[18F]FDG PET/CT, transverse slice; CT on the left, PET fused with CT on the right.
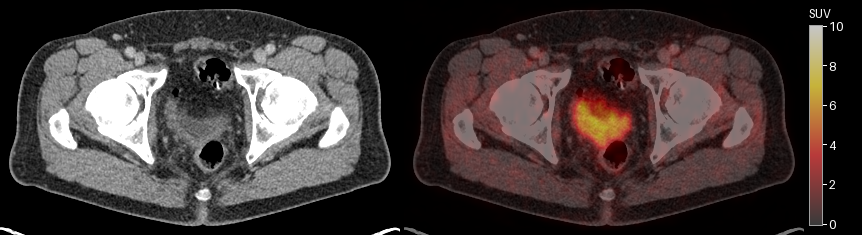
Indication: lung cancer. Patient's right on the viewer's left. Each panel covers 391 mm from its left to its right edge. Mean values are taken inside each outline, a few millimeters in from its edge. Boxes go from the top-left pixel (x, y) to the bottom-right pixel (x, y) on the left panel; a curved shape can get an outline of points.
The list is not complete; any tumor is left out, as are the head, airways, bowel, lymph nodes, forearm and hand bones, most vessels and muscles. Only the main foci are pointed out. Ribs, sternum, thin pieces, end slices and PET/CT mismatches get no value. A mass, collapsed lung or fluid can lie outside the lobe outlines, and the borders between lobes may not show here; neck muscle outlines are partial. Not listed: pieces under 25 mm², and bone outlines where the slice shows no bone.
Pelvic level.
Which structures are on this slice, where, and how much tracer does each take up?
[{"structure": "urinary bladder", "location": "(166, 102) to (226, 133)", "uptake": "peak SUV 7.4 in this picture"}, {"structure": "left external iliac or femoral artery", "location": "(265, 44) to (275, 54)"}, {"structure": "right external iliac or femoral artery", "location": "(125, 47) to (134, 57)"}, {"structure": "left external iliac or femoral vein", "location": "(253, 49) to (266, 63)"}, {"structure": "right external iliac or femoral vein", "location": "(135, 52) to (144, 65)"}, {"structure": "left gluteus maximus", "location": "(222, 144) to (357, 203)", "uptake": "SUVmean 0.7"}, {"structure": "right gluteus maximus", "location": "(44, 144) to (181, 206)", "uptake": "SUVmean 0.8"}, {"structure": "right gluteus medius", "location": "(39, 93) to (54, 120)"}, {"structure": "left iliopsoas", "location": "(272, 47) to (312, 72)", "uptake": "SUVmean 0.9"}, {"structure": "right iliopsoas", "location": "(88, 47) to (124, 71)", "uptake": "SUVmean 0.9"}, {"structure": "left hip bone around the acetabulum", "location": "outline (235, 67) (278, 73) (275, 82) (258, 90) (258, 106) (261, 104) (273, 121) (297, 127) (291, 134) (268, 146) (252, 162) (247, 160) (253, 135) (252, 104) (247, 90) (236, 80)", "uptake": "SUVmean 0.6"}, {"structure": "right hip bone around the acetabulum", "location": "outline (164, 69) (166, 77) (152, 93) (147, 112) (146, 140) (152, 158) (147, 162) (134, 149) (102, 134) (101, 126) (126, 123) (135, 109) (133, 93) (119, 82) (119, 75) (132, 70) (155, 73)", "uptake": "SUVmean 0.7"}, {"structure": "coccyx or lowest sacrum", "location": "(198, 189) to (207, 199)"}, {"structure": "left femur", "location": "(261, 76) to (321, 128) and (319, 106) to (349, 147)", "uptake": "SUVmean 0.5"}, {"structure": "right femur", "location": "(83, 79) to (138, 128) and (49, 108) to (75, 149)", "uptake": "SUVmean 0.5"}]